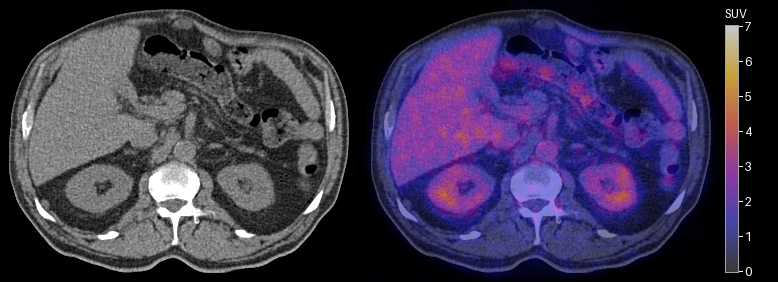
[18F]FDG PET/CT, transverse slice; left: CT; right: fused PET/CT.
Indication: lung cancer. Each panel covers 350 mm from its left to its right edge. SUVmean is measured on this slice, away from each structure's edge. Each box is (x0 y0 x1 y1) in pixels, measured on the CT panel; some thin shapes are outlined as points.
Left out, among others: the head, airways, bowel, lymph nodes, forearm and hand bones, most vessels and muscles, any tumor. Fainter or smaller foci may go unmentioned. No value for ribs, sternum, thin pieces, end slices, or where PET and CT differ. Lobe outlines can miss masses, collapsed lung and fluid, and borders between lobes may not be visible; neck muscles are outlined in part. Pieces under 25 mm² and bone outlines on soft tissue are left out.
Abdomen.
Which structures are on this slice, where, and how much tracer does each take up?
Outlined structures:
Left adrenal: (207 142 222 148)
Right adrenal: (124 149 137 154)
Gallbladder: (118 82 128 89)
Left kidney: (217 162 273 209); mean SUV 3.0
Right kidney: (64 164 133 212); mean SUV 3.0
Liver: (29 27 151 185); mean SUV 2.6
Pancreas: (161 90 183 108) and (238 146 254 152) and (226 138 237 143) and (257 152 263 157); mean SUV 1.4
Aorta: (174 139 194 158); mean SUV 2.4
IVC: (129 126 157 148); mean SUV 2.4
Portal or splenic vein: (154 104 185 118) and (135 104 150 115)
Left paraspinal muscles: (181 216 249 257); mean SUV 0.8
Right paraspinal muscles: (101 221 169 254); mean SUV 0.9
Left psoas muscle: (200 173 211 203)
Right psoas muscle: (138 181 148 206)
Vertebra: (149 172 199 200) and outline 189,204 206,214 198,215 197,220 194,220 193,214 180,215 176,226 177,240 176,243 172,243 174,224 168,215 160,214 160,209 176,213
Right ribs: (23 112 29 137) and (35 198 54 220) and (98 232 117 238)
Left ribs: (329 106 334 129) and (304 190 322 212) and (237 230 254 237)
On PET there is increased uptake at (254 192 265 200), in or next to the left kidney (SUV up to 4.5 here). On PET there is increased uptake at (78 191 84 197), in or next to the right kidney (SUV up to 4.7 here).